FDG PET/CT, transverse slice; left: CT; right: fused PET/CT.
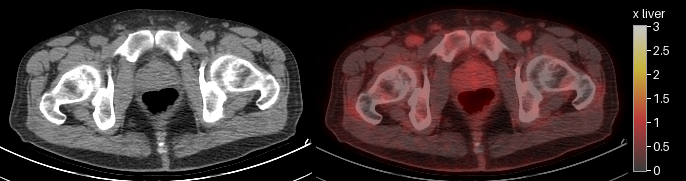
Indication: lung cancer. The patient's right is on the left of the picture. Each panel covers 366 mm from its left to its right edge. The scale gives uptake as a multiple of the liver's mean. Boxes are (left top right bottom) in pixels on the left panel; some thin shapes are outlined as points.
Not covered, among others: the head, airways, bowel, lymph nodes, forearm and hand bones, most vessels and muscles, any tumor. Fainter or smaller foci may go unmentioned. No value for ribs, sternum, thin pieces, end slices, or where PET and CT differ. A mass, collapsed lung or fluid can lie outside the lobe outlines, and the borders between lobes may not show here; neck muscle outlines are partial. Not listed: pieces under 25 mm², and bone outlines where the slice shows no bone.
Pelvic level.
Urinary bladder at (149 54 162 65). Left femoral artery at (207 31 214 39). Right femoral artery: (90 36 97 45). Left femoral vein: (200 32 207 40). Right femoral vein at (98 37 106 44). The left gluteus maximus is at (176 107 285 155), mean uptake 0.3 times the liver's. Right gluteus maximus (31 120 146 156): mean uptake 0.3 times the liver's. Left iliopsoas, (219 34 242 52), mean uptake 0.3 times the liver's. Right iliopsoas (67 44 91 60): mean uptake 0.3 times the liver's. The left acetabulum and ischium are at (199 65 226 122), mean uptake 0.4 times the liver's. The left pubic bone is at (155 31 189 59), mean uptake 0.6 times the liver's. Right ischium (93 72 114 129): mean uptake 0.5 times the liver's. Right pubic bone, (116 30 152 61), mean uptake 0.6 times the liver's. Left femur (210 55 279 108): mean uptake 0.2 times the liver's. Right femur, (40 64 100 123), mean uptake 0.3 times the liver's.